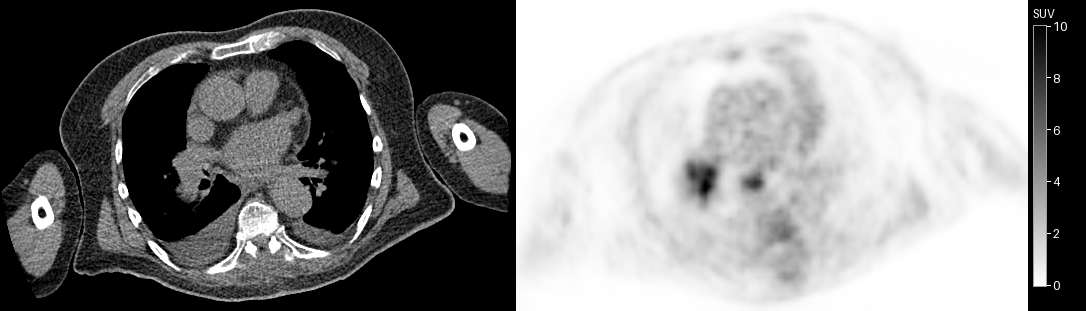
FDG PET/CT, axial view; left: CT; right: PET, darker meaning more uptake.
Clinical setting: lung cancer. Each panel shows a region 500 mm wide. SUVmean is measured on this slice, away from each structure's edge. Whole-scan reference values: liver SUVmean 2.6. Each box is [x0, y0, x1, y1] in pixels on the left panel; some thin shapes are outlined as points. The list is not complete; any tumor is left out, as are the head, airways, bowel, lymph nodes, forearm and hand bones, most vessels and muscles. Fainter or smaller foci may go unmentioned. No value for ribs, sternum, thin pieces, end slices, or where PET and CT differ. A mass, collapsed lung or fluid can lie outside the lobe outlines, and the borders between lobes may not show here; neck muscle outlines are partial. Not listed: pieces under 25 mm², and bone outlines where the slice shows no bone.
Chest.
On this slice:
Left lower lobe: [301, 137, 371, 233]; SUVmean 0.9, well below the liver
Right lower lobe: [126, 165, 239, 237]; SUVmean 1.1 outside the focus, below the liver
Right middle lobe: outline 183,119 185,141 183,147 173,155 171,167 152,165 155,155 181,130
Left upper lobe: [269, 42, 370, 159]; SUVmean 0.5, well below the liver
Right upper lobe: [123, 65, 207, 174]; SUVmean 0.6, well below the liver
Left atrium: [224, 125, 285, 170]; SUVmean 2.8, similar to the liver
Aorta: [198, 77, 243, 119] and [271, 177, 311, 218]; SUVmean 2.4, similar to the liver
Pulmonary artery: [244, 72, 276, 110]; SUVmean 2.0, below the liver
Left deep back muscles: [268, 256, 314, 276]; SUVmean 2.0 outside the focus
Right deep back muscles: [221, 257, 265, 281]; SUVmean 1.9
Left humerus: [452, 123, 474, 150]; SUVmean 1.1
Right humerus: [31, 195, 53, 228]; SUVmean 1.2
Sternum: [213, 37, 254, 58]
Vertebrae (parts of two levels): [240, 203, 277, 238] and [269, 237, 279, 247] and [246, 242, 256, 250] and [286, 249, 293, 259]; SUVmean 3.1 away from the focus
Right ribs: [126, 74, 150, 104] and [115, 142, 122, 162] and [118, 185, 128, 198] and [129, 209, 140, 227] and outline 237,237 242,240 243,246 234,265 223,271 209,272 211,268 234,251 237,246 and [149, 242, 180, 270]
Left ribs: [315, 42, 340, 61] and [360, 95, 370, 114] and [372, 137, 380, 151] and [371, 168, 380, 187] and [351, 206, 370, 242] and outline 281,227 292,241 325,252 325,255 296,256 279,238 278,231
A focus of increased uptake lies in the chest, right of the midline, next to the right lower lobe and the right middle lobe, at [168, 155, 205, 206]; peak above SUV 10, the top of the scale. There is a focus of increased uptake at the edge of the right lower lobe (peak SUV 8.1 in this picture), at [224, 177, 249, 193]. Focal uptake at the edge of the spine, at [248, 218, 286, 254]: peak SUV 5.9 in this picture. Focal uptake at the edge of the left deep back muscles, at [264, 271, 280, 279]: peak SUV 4.2 in this picture. A focus of increased uptake lies in the chest, left of the midline, at [289, 107, 301, 135]; peak SUV 4.0 in this picture. At the edge of a vertebra, degenerative change or muscle can take up FDG; infection, inflammation or a tumor can look the same.